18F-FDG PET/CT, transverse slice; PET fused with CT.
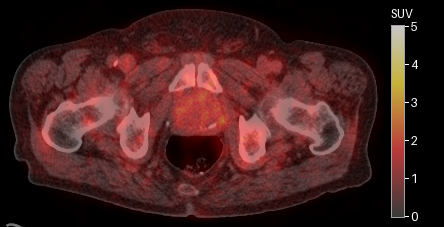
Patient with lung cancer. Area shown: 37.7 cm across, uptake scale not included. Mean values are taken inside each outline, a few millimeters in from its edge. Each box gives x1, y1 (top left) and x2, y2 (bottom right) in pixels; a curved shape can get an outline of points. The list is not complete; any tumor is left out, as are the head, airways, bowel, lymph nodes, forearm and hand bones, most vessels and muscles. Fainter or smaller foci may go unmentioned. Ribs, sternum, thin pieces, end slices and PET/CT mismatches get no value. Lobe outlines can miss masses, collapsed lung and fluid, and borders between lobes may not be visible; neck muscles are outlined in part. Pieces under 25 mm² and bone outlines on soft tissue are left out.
Pelvis.
Outlined structures:
- Left femoral artery: x1=272 y1=61 x2=282 y2=71
- Right femoral artery: x1=107 y1=55 x2=117 y2=65
- Left femoral vein: x1=259 y1=61 x2=266 y2=68
- Right femoral vein: x1=119 y1=55 x2=134 y2=68
- Left gluteus maximus: x1=209 y1=158 x2=343 y2=205; SUVmean 0.6
- Right gluteus maximus: x1=42 y1=152 x2=168 y2=204; SUVmean 0.6
- Left iliopsoas: x1=284 y1=71 x2=309 y2=97; SUVmean 0.8
- Right iliopsoas: x1=78 y1=68 x2=105 y2=91; SUVmean 0.9
- Left ischium: x1=239 y1=115 x2=269 y2=162; SUVmean 1.5
- Left pubic body: x1=198 y1=61 x2=222 y2=93; SUVmean 1.6
- Right ischium: x1=116 y1=112 x2=149 y2=157; SUVmean 1.1
- Right pubic bone: x1=169 y1=63 x2=194 y2=91; SUVmean 1.5
- Left femur: x1=270 y1=96 x2=343 y2=155; SUVmean 0.7
- Right femur: x1=42 y1=92 x2=130 y2=152; SUVmean 0.7